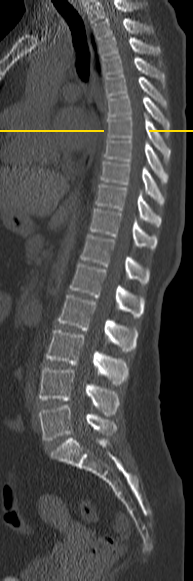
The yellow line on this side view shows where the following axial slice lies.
The slice is at T7.
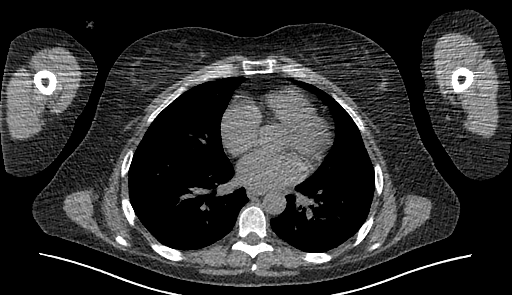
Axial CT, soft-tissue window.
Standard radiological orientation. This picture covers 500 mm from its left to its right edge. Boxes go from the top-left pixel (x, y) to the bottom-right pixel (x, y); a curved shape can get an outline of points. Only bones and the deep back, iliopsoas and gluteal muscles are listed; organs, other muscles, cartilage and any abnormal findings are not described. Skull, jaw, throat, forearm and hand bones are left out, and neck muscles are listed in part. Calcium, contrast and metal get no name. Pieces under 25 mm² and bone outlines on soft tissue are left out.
Labeled structures:
- T7 vertebra: (240, 207) to (265, 237) and (232, 242) to (273, 257)
- Left 4th rib: (335, 98) to (364, 129)
- Left 5th rib: (375, 165) to (382, 194)
- Left 6th rib: (354, 219) to (371, 245)
- Left 7th rib: (302, 253) to (330, 261)
- Right 4th rib: (147, 89) to (182, 121)
- Right 5th rib: (121, 152) to (131, 175)
- Right 6th rib: (123, 201) to (134, 225)
- Right 7th rib: (152, 246) to (182, 260)
- Sternum: (242, 60) to (272, 74)
- Left humerus: (452, 67) to (473, 92)
- Right humerus: (34, 70) to (56, 94)
- Right scapula: (117, 237) to (125, 244)
- Left deep back muscles: (258, 253) to (294, 269)
- Right deep back muscles: (208, 252) to (248, 268)